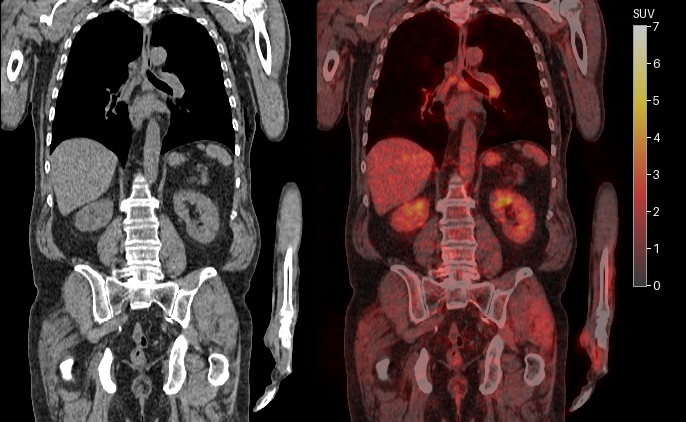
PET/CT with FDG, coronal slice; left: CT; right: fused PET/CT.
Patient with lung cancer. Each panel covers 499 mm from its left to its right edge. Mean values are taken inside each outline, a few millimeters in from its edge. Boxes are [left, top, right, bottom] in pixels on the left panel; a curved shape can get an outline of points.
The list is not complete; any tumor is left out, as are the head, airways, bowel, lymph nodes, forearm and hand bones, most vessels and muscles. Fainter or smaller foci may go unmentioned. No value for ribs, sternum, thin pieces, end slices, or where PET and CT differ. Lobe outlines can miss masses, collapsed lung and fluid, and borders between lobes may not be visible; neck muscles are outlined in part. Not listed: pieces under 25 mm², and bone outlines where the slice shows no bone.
The plane lies in the back part of the trunk.
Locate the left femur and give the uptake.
At [208, 353, 228, 385]; mean SUV 0.6.
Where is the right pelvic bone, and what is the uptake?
At [97, 347, 115, 393]; mean SUV 0.9.
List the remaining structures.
Lower lobe of the right lung: [49, 71, 130, 160] and [116, 103, 126, 113] and [121, 77, 125, 80]; mean SUV 0.3
Left gluteus minimus: [194, 338, 201, 344]
Right humerus: [7, 51, 22, 82]; mean SUV 0.9
Left ribs: [155, 8, 160, 12] and [173, 9, 187, 14] and [197, 19, 206, 23] and [209, 30, 215, 37] and [218, 45, 223, 53] and [221, 62, 226, 70] and [225, 79, 231, 87] and [230, 98, 234, 106] and [232, 120, 237, 130] and [235, 144, 239, 155] and [236, 178, 239, 187] and [230, 212, 235, 218]
Upper lobe of the left lung: [152, 15, 222, 89] and [181, 98, 185, 104]; mean SUV 0.4
Sacrum: [105, 276, 177, 316]; mean SUV 1.0
Left iliac bone: outline 208,266 215,270 215,275 206,282 202,282 199,288 196,289 189,304 189,322 183,329 181,323 171,318 176,296 181,289 182,291 194,289 200,280 200,274; mean SUV 1.0
Left atrium: [135, 98, 151, 115]
Right scapula: outline 57,0 66,1 59,3 54,9 50,25 41,22 41,15 43,13 45,15 49,15; mean SUV 1.1
Right psoas muscle: [97, 218, 121, 263]; mean SUV 1.0
Left pelvic bone: [163, 334, 187, 393]; mean SUV 0.9
Upper lobe of the right lung: [65, 11, 140, 78]; mean SUV 0.4
Right gluteus medius: [62, 270, 91, 323] and [51, 321, 64, 352]; mean SUV 1.0
Lower lobe of the left lung: [161, 81, 234, 151] and [181, 77, 184, 82]; mean SUV 0.3
Right ribs: [108, 2, 128, 10] and [87, 13, 95, 18] and [73, 24, 79, 31] and [65, 39, 70, 48] and [61, 54, 65, 63] and [56, 69, 62, 80] and [52, 88, 57, 98] and [49, 107, 53, 121] and [47, 133, 50, 145] and [45, 161, 48, 172] and [47, 195, 50, 205]
Spleen: [205, 143, 231, 164] and [197, 143, 203, 149]; mean SUV 1.8
Left scapula: [213, 0, 245, 22]; mean SUV 0.8
Left kidney: [172, 189, 217, 243]; mean SUV 2.5
Vertebrae (parts of 8 levels): [138, 0, 154, 7] and [159, 0, 167, 1] and [134, 4, 153, 22] and [135, 176, 142, 181] and [127, 186, 153, 202] and [124, 203, 156, 222] and [124, 225, 160, 243] and [126, 246, 159, 263] and [112, 266, 162, 282]; mean SUV 1.6
Pancreas: [200, 171, 207, 183]
Left humerus: [243, 0, 270, 74]; mean SUV 0.5
Aorta: [143, 120, 160, 183] and [150, 47, 166, 65]; mean SUV 1.7
Left psoas muscle: [160, 216, 184, 273]; mean SUV 1.1
Right gluteus maximus: outline 49,375 54,390 83,401 85,412 82,421 62,421 65,399 62,395 57,397 52,395 and [40, 319, 55, 365]; mean SUV 0.9
Stomach with its contents: [167, 152, 184, 166]; mean SUV 2.5
Left gluteus medius: [194, 278, 235, 352]; mean SUV 1.6
Right iliac bone: [74, 264, 109, 323]; mean SUV 1.2
Left iliopsoas muscle: [182, 276, 192, 286]
Liver: [51, 137, 117, 215]; mean SUV 2.1
Right femur: [60, 358, 72, 378]
Portal or splenic vein: [196, 165, 201, 170]
Right kidney: [74, 199, 112, 230]; mean SUV 2.7
Pulmonary artery: [160, 73, 184, 95]; mean SUV 2.2
On PET there is increased uptake at [183, 201, 187, 203] and [190, 199, 193, 202], in or next to the left kidney (brightest of these: SUV up to 4.3 here). On PET there is increased uptake at [101, 204, 104, 207], in or next to the right kidney (SUV up to 4.0 here).
There is a focus of increased uptake in the chest, near the midline (SUV up to 3.6 here), at [133, 77, 139, 82]. A focus of increased uptake lies in the chest, near the midline, at [143, 83, 149, 85]; SUV up to 3.0 here.